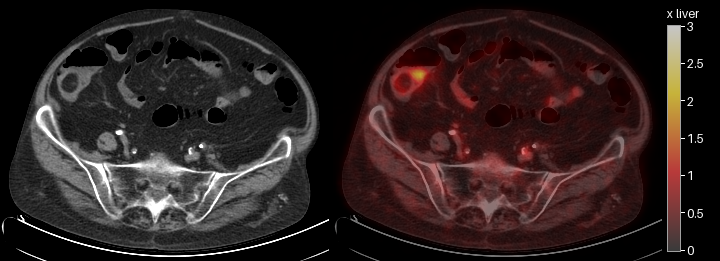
FDG PET/CT, axial view; left: CT; right: fused PET/CT.
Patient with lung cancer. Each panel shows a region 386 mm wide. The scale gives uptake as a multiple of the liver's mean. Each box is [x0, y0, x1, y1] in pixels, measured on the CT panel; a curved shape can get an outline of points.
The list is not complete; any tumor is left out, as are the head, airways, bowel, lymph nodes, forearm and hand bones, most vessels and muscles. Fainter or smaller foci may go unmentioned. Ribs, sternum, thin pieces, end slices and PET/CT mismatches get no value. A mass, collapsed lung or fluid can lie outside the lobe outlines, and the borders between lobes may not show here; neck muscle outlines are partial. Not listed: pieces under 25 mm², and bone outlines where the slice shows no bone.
Pelvis.
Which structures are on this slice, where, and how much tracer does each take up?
On this slice:
- Left iliac artery: [199, 143, 205, 148]
- Right iliac artery: [116, 130, 122, 134]
- Left iliac vein: [188, 152, 199, 160]
- Right iliac vein: [120, 136, 128, 145]
- Left deep back muscles: [159, 213, 183, 231]; mean uptake 0.3 times the liver's
- Right deep back muscles: [126, 211, 149, 229]; mean uptake 0.3 times the liver's
- Left gluteus maximus: [198, 199, 255, 230]; mean uptake 0.3 times the liver's
- Right gluteus maximus: outline 58,184 89,199 98,207 106,221 96,221 72,206 58,192; mean uptake 0.4 times the liver's
- Left gluteus medius: outline 284,159 288,161 288,168 272,187 225,203 219,202 225,190 237,181; mean uptake 0.3 times the liver's
- Right gluteus medius: outline 33,131 37,131 87,178 90,191 84,191 54,175 39,162 32,145; mean uptake 0.4 times the liver's
- Left iliopsoas: [206, 145, 223, 168] and [237, 155, 266, 169]
- Right iliopsoas: [70, 133, 115, 161]; mean uptake 0.4 times the liver's
- Left ilium: outline 283,136 290,140 287,157 231,180 202,219 192,223 187,220 188,215 199,205 214,173 242,172 254,166 273,150; mean uptake 0.3 times the liver's
- Right ilium: outline 46,105 51,108 54,130 63,142 82,159 104,164 113,212 117,218 105,212 85,169 38,126 36,115; mean uptake 0.4 times the liver's
- Sacrum: [104, 156, 213, 222]; mean uptake 0.3 times the liver's